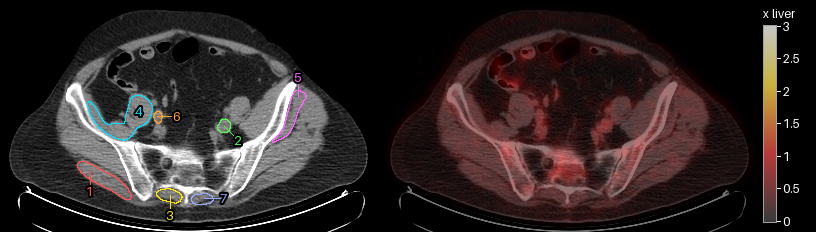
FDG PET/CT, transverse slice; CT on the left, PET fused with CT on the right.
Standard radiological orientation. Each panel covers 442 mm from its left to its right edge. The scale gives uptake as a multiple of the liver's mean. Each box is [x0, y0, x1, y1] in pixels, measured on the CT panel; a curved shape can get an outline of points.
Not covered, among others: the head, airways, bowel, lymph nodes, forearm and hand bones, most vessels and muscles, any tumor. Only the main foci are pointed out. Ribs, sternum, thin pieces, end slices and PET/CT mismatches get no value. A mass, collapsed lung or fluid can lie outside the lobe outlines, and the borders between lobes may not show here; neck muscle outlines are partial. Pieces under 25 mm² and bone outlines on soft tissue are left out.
Pelvis.
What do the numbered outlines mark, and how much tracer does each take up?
1: right gluteus maximus, mean uptake 0.3 times the liver's
2: left iliac vein
3: right deep back muscles, mean uptake 0.3 times the liver's
4: right iliopsoas, mean uptake 0.3 times the liver's
5: left gluteus minimus, mean uptake 0.3 times the liver's
6: right iliac vein
7: left deep back muscles
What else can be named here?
Right iliac artery: [152, 100, 156, 105]
Left gluteus maximus: outline 298,158 303,159 303,165 298,171 245,197 248,188 259,177; mean uptake 0.3 times the liver's
Left gluteus medius: outline 307,96 317,101 322,112 317,145 309,151 283,158 256,173 265,153 296,128; mean uptake 0.3 times the liver's
Right gluteus medius: outline 62,109 81,130 116,156 123,168 122,174 73,153 61,143 56,121 58,112; mean uptake 0.3 times the liver's
Right gluteus minimus: [73, 110, 80, 124]
Left iliopsoas: [226, 81, 286, 138]; mean uptake 0.3 times the liver's
Left ilium: outline 290,82 294,82 295,86 281,129 264,146 244,187 236,194 228,196 230,177 240,159 240,148 263,132 273,116 281,94; mean uptake 0.5 times the liver's
Right ilium: outline 74,83 80,86 87,112 97,127 119,141 134,144 138,162 152,184 151,194 145,200 133,191 116,149 85,126 74,107 66,100 67,90; mean uptake 0.5 times the liver's
Sacrum: [135, 143, 239, 201]; mean uptake 0.3 times the liver's